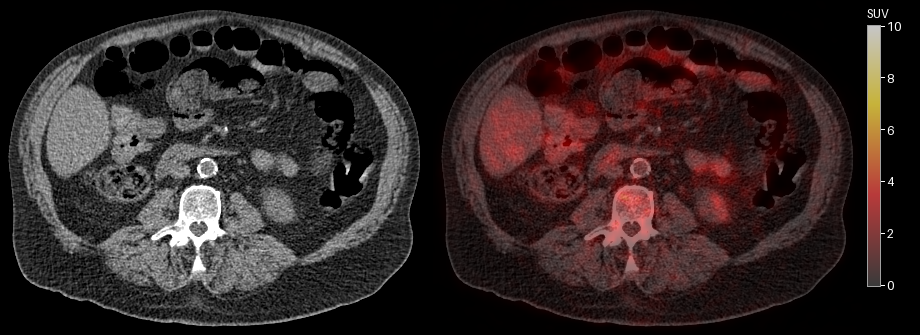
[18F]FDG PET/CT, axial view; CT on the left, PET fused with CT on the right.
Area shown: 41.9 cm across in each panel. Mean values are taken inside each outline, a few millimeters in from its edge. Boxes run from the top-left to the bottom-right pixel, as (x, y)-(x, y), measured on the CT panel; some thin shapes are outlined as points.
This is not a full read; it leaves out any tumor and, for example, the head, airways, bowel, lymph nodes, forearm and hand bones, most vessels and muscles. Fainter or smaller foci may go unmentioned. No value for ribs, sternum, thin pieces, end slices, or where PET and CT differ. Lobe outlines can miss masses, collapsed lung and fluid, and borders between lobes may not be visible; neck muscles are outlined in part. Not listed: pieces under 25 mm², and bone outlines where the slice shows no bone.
The slice passes through the abdomen.
On this slice:
Left kidney: (264, 188)-(294, 221); mean SUV 2.0
Liver: (46, 85)-(109, 176); mean SUV 2.0
Aorta: (197, 158)-(217, 176); mean SUV 1.6
IVC: (170, 163)-(189, 177)
Left paraspinal muscles: (206, 243)-(274, 291); mean SUV 0.9
Right paraspinal muscles: (110, 242)-(191, 288); mean SUV 0.8
Left psoas muscle: (227, 194)-(260, 231); mean SUV 1.1
Right psoas muscle: (140, 189)-(174, 228); mean SUV 1.1
Vertebrae (parts of two levels): (152, 186)-(223, 248) and (180, 237)-(186, 244) and (194, 259)-(202, 268); mean SUV 2.7